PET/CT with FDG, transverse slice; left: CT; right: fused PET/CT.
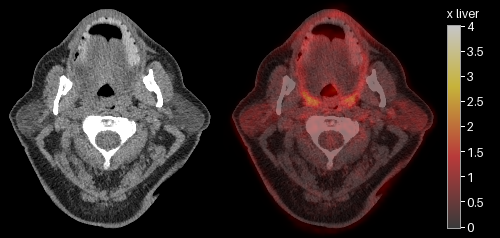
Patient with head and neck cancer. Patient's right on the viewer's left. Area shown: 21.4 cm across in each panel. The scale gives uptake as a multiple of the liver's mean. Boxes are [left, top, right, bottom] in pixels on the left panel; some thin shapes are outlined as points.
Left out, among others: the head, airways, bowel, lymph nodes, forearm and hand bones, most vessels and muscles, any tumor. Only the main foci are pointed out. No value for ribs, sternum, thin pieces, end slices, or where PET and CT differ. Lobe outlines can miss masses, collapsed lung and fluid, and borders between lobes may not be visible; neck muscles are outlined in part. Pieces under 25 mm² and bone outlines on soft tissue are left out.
Level of the upper cervical spine.
The cervical vertebra is at [84, 116, 131, 142] and [99, 149, 115, 168], mean uptake 0.6 times the liver's.
There is a focus of increased uptake at the level of the upper neck, right of the midline, in front of the spine (peak uptake 2.1 times the liver's mean), at [78, 90, 97, 106]. There is a focus of increased uptake at the level of the upper neck, left of the midline, in front of the spine (peak uptake 2.0 times the liver's mean), at [117, 92, 135, 107]. There is a focus of increased uptake at the level of the upper neck, near the midline, in front of the spine (peak uptake 1.6 times the liver's mean), at [107, 85, 114, 92].